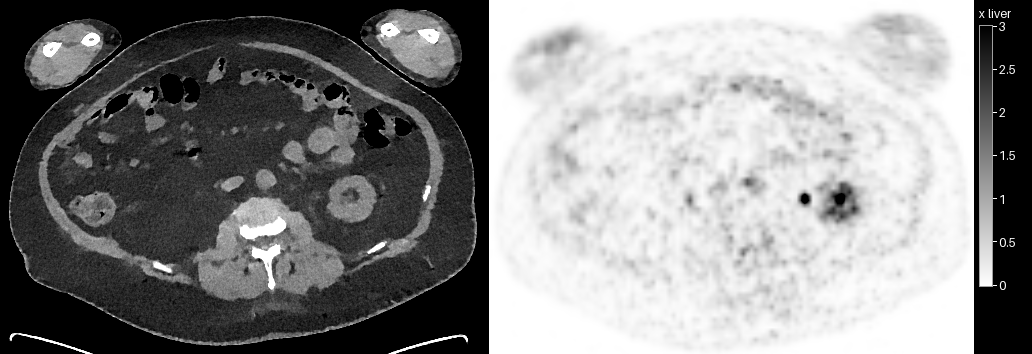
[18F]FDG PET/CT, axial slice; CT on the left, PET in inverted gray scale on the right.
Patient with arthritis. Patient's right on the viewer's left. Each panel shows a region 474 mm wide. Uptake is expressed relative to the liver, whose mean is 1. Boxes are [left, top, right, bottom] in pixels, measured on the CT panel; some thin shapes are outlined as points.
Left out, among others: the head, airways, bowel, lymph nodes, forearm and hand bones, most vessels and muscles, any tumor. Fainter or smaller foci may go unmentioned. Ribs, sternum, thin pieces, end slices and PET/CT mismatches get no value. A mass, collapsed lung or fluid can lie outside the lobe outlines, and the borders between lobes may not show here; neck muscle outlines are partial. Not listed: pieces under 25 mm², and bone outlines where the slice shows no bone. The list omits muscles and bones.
Abdominal level.
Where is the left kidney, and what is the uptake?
At [329, 175, 376, 221]; mean uptake 1.4 times the liver's.
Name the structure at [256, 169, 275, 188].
Aorta, mean uptake 1.0 times the liver's.
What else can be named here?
Inferior vena cava: [222, 176, 242, 191]
On PET there is increased uptake at [338, 184, 362, 214], [351, 212, 355, 217] and [362, 206, 367, 212], in or next to the left kidney (brightest of these: peak over 3 x liver, where the scale ends).
There is also increased uptake at [311, 193, 320, 203] (peak over 3 x liver, where the scale ends).